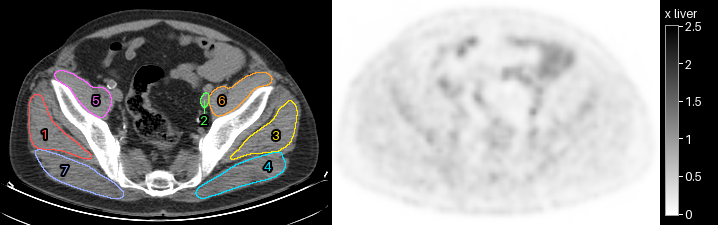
[18F]FDG PET/CT, axial view; CT on the left, PET in inverted gray scale on the right.
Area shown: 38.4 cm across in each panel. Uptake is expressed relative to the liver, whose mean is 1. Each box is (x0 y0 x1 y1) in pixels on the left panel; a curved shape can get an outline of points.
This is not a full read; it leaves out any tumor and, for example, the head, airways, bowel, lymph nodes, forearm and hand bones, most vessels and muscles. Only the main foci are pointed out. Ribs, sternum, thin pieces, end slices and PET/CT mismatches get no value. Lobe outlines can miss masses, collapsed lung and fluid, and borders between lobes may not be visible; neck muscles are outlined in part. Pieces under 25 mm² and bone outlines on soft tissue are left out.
The slice passes through the pelvis.
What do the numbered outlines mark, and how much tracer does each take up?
1: right gluteus medius, mean uptake 0.3 times the liver's
2: left iliac vein
3: left gluteus medius, mean uptake 0.3 times the liver's
4: left gluteus maximus, mean uptake 0.2 times the liver's
5: right iliopsoas, mean uptake 0.3 times the liver's
6: left iliopsoas, mean uptake 0.2 times the liver's
7: right gluteus maximus, mean uptake 0.3 times the liver's
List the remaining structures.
Left iliac artery: (204 85 212 92)
Right iliac artery: (107 80 115 89)
Right iliac vein: (112 89 122 100)
Left gluteus minimus: outline 279,91 287,96 287,100 262,125 238,139 239,133 262,113 270,97; mean uptake 0.3 times the liver's
Right gluteus minimus: outline 44,85 49,87 60,109 83,135 83,141 73,136 53,116 41,92; mean uptake 0.3 times the liver's
Left ilium: outline 264,87 271,89 259,116 235,137 208,172 203,171 203,143 213,123 237,110 255,91; mean uptake 0.5 times the liver's
Right ilium: outline 53,80 64,85 83,109 107,126 115,145 116,175 109,176 105,172 85,135 62,111; mean uptake 0.5 times the liver's
Sacrum: (118 164 201 195); mean uptake 0.4 times the liver's